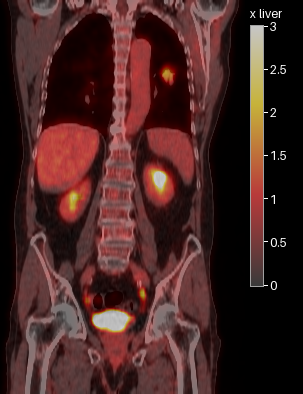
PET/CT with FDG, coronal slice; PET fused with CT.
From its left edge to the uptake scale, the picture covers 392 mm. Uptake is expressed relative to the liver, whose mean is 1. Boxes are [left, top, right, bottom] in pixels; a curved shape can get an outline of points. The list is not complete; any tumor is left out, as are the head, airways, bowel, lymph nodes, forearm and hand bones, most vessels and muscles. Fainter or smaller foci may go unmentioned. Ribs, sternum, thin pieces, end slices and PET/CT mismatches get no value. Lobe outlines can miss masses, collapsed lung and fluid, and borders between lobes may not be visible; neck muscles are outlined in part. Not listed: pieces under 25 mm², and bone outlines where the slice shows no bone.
The plane lies in the back part of the trunk.
[{"structure": "urinary bladder", "location": "[93, 313, 135, 330]", "uptake": "peak above 3 times the liver's mean, the top of the scale"}, {"structure": "left kidney", "location": "[143, 163, 173, 205]", "uptake": "mean uptake 2.3 times the liver's"}, {"structure": "right kidney", "location": "[59, 181, 90, 221]", "uptake": "mean uptake 1.1 times the liver's"}, {"structure": "liver", "location": "[37, 125, 99, 193]", "uptake": "here 1.0 times the whole liver's mean"}, {"structure": "left lower lobe", "location": "[146, 56, 189, 133]", "uptake": "mean uptake 0.3 times the liver's"}, {"structure": "right lower lobe", "location": "[43, 63, 113, 133]", "uptake": "mean uptake 0.2 times the liver's"}, {"structure": "left upper lobe", "location": "[136, 16, 185, 71]", "uptake": "mean uptake 0.2 times the liver's"}, {"structure": "right upper lobe", "location": "[49, 16, 112, 80]", "uptake": "mean uptake 0.2 times the liver's"}, {"structure": "spleen", "location": "[147, 128, 193, 183]", "uptake": "mean uptake 0.8 times the liver's"}, {"structure": "aorta", "location": "[126, 38, 150, 133]", "uptake": "mean uptake 0.8 times the liver's"}, {"structure": "left iliac vein", "location": "[130, 263, 149, 287]", "uptake": "mean uptake 0.8 times the liver's"}, {"structure": "right iliac vein", "location": "[80, 266, 93, 284]"}, {"structure": "left gluteus medius", "location": "[190, 256, 207, 315]", "uptake": "mean uptake 0.4 times the liver's"}, {"structure": "right gluteus medius", "location": "[18, 247, 38, 318]", "uptake": "mean uptake 0.3 times the liver's"}, {"structure": "left gluteus minimus", "location": "[179, 269, 193, 318]", "uptake": "mean uptake 0.4 times the liver's"}, {"structure": "right gluteus minimus", "location": "[33, 266, 49, 315]", "uptake": "mean uptake 0.3 times the liver's"}, {"structure": "left iliopsoas", "location": "outline 136,188 138,188 142,209 152,228 152,237 155,244 154,271 161,272 164,266 167,265 169,256 182,256 182,259 171,274 168,274 163,280 155,280 155,272 145,265 139,246 136,200 134,199", "uptake": "mean uptake 0.4 times the liver's"}, {"structure": "right psoas", "location": "[77, 188, 98, 265]", "uptake": "mean uptake 0.3 times the liver's"}, {"structure": "right iliopsoas", "location": "[58, 263, 72, 280] and [49, 256, 53, 268]", "uptake": "mean uptake 0.2 times the liver's"}, {"structure": "left ilium and acetabulum", "location": "outline 190,235 191,238 196,238 199,241 200,252 193,256 193,259 190,260 183,272 177,294 178,312 165,312 164,315 160,315 157,319 157,327 161,337 145,343 145,331 156,296 156,288 160,281 163,281 167,275 171,275 175,271 183,259", "uptake": "mean uptake 0.4 times the liver's"}, {"structure": "left inferior pubic (ischiopubic) ramus and ischium", "location": "[132, 350, 145, 365]", "uptake": "mean uptake 0.4 times the liver's"}, {"structure": "right ilium and acetabulum", "location": "outline 40,231 44,235 44,255 48,265 56,275 61,275 62,278 65,278 71,288 72,296 77,303 86,331 84,340 81,337 69,337 70,331 74,327 74,322 69,312 53,312 51,309 52,303 48,281 39,256 30,243 32,238 40,234", "uptake": "mean uptake 0.2 times the liver's"}, {"structure": "right inferior pubic (ischiopubic) ramus and ischium", "location": "[88, 347, 99, 362]"}, {"structure": "sacrum", "location": "[101, 266, 123, 271]"}, {"structure": "left clavicle", "location": "[164, 0, 174, 5]"}, {"structure": "right clavicle", "location": "[74, 0, 83, 5]"}, {"structure": "left femur", "location": "[153, 310, 199, 393]", "uptake": "mean uptake 0.2 times the liver's"}, {"structure": "right femur", "location": "[25, 310, 77, 393]", "uptake": "mean uptake 0.2 times the liver's"}, {"structure": "left humerus", "location": "[196, 0, 228, 18]", "uptake": "mean uptake 0.1 times the liver's"}, {"structure": "right humerus", "location": "[31, 0, 58, 15]", "uptake": "mean uptake 0.1 times the liver's"}, {"structure": "left scapula", "location": "outline 191,3 195,3 198,13 201,13 202,16 207,16 208,19 212,19 209,28 210,55 204,105 200,105 200,103 202,102 202,97 205,96 205,75 202,68 197,31 190,12 and [175, 0, 183, 12]", "uptake": "mean uptake 0.3 times the liver's"}, {"structure": "right scapula", "location": "[66, 0, 74, 5]"}, {"structure": "vertebrae (parts of 17 levels)", "location": "[97, 0, 116, 5] and [127, 0, 145, 5] and [108, 6, 135, 24] and [114, 22, 131, 37] and [115, 34, 130, 49] and [115, 50, 128, 58] and [115, 59, 126, 74] and [114, 72, 124, 87] and [114, 88, 124, 99] and [114, 100, 124, 115] and [112, 116, 124, 130] and [111, 131, 127, 146] and [106, 147, 132, 165] and [103, 166, 133, 183] and [101, 184, 132, 202] and [98, 203, 131, 224] and [100, 222, 133, 243] and [98, 244, 132, 262]", "uptake": "mean uptake 0.6 times the liver's"}, {"structure": "right ribs", "location": "[90, 0, 97, 8] and [99, 9, 107, 12] and [65, 22, 76, 33] and [55, 44, 59, 49] and [47, 56, 51, 65] and [43, 69, 47, 77] and [42, 81, 46, 87] and [42, 94, 46, 99] and [40, 106, 44, 118] and [37, 125, 40, 137] and [32, 147, 36, 158] and [31, 178, 32, 187]"}, {"structure": "left ribs", "location": "outline 144,6 146,6 147,9 155,9 156,13 162,13 163,16 168,16 172,27 170,27 166,21 162,21 161,18 158,18 157,15 153,15 152,12 141,12 141,9 143,9 and [178, 34, 183, 43] and [185, 47, 189, 55] and [187, 59, 191, 65] and [187, 72, 192, 80] and [189, 84, 193, 93] and [190, 100, 193, 112] and [191, 122, 194, 133] and [194, 147, 198, 158] and [197, 181, 199, 190]"}]
On PET there is increased uptake at [152, 172, 166, 190], in or next to the left kidney (peak above 3 times the liver's mean, the top of the scale). On PET there is increased uptake at [70, 194, 77, 209], in or next to the right kidney (peak uptake 2.6 times the liver's mean).
There is a focus of increased uptake in the left lung field, in or next to the left lower lobe (peak uptake 2.0 times the liver's mean), at [162, 69, 172, 80].
There is also increased uptake at [141, 291, 144, 296] (peak uptake 2.3 times the liver's mean), outside the named organs.